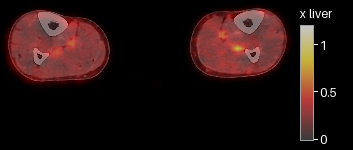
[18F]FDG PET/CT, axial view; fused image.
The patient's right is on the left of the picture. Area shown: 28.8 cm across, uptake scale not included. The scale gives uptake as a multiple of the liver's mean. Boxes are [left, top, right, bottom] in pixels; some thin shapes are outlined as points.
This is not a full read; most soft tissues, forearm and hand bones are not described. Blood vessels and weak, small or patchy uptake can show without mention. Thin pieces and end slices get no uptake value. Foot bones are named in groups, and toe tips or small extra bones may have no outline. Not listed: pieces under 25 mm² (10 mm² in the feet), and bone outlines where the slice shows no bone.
Lower legs.
Structures:
Left fibula: [246, 46, 261, 62]
Right fibula: [33, 48, 47, 64]
Left tibia: [234, 9, 264, 33]; about 0.1 x liver
Right tibia: [37, 11, 67, 36]; about 0.1 x liver